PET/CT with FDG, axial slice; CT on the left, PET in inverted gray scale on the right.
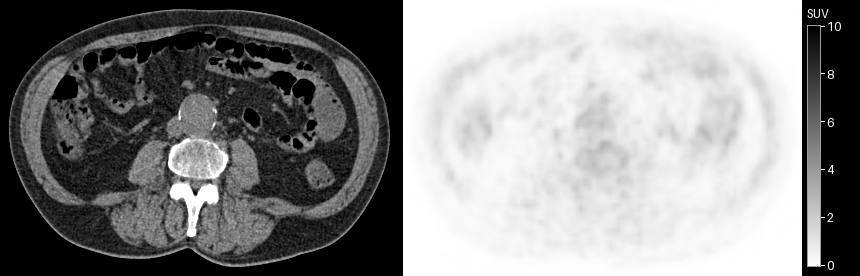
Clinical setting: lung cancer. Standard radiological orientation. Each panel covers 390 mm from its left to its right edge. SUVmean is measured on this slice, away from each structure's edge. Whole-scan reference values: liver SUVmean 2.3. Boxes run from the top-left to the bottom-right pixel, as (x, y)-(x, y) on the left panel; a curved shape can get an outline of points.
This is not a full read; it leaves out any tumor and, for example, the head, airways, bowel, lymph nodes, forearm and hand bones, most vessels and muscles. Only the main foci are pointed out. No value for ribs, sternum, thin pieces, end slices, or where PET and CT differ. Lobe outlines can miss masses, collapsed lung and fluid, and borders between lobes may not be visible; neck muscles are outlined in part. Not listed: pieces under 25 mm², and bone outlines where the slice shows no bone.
Abdominal level.
[{"structure": "aorta", "location": "(179, 94)-(217, 134)", "uptake": "SUVmean 1.8, below the liver"}, {"structure": "inferior vena cava", "location": "(167, 119)-(183, 136)", "uptake": "SUVmean 1.7, below the liver"}, {"structure": "left deep back muscles", "location": "(201, 200)-(267, 250)", "uptake": "SUVmean 0.8"}, {"structure": "right deep back muscles", "location": "(113, 199)-(184, 244)", "uptake": "SUVmean 0.7"}, {"structure": "left psoas", "location": "(231, 140)-(257, 187)", "uptake": "SUVmean 1.1"}, {"structure": "right psoas", "location": "(130, 142)-(163, 184)", "uptake": "SUVmean 0.9"}, {"structure": "vertebrae (parts of two levels)", "location": "(168, 139)-(228, 178) and outline (179, 185) (185, 185) (194, 197) (205, 187) (215, 196) (213, 203) (202, 202) (196, 214) (195, 233) (191, 236) (186, 233) (188, 208) (185, 199) (173, 196) and (169, 185)-(175, 195) and (209, 185)-(216, 201)", "uptake": "SUVmean 1.9"}]